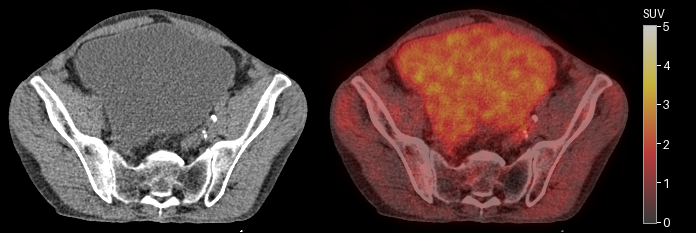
PET/CT with FDG, transverse slice; left: CT; right: fused PET/CT.
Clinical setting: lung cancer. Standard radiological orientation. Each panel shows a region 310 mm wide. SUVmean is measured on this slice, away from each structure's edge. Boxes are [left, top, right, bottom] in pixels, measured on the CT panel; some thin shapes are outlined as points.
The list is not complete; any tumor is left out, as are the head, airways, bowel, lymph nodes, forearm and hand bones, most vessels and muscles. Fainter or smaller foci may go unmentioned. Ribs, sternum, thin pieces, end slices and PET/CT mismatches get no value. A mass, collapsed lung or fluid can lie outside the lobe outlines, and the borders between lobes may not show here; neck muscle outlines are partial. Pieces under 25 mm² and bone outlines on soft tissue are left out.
Pelvic level.
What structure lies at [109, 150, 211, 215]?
Sacrum, SUVmean about 0.6.
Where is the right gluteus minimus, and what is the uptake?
Outline 29,91 36,94 46,118 62,134 66,144 44,135 38,129 27,107; SUVmean about 0.8.
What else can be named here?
Left iliopsoas: [214, 77, 270, 138]; SUVmean about 0.8
Left iliac artery: [211, 114, 216, 122]
Left deep back muscles: [169, 208, 188, 216]
Right gluteus medius: outline 15,106 22,106 31,124 46,139 80,163 85,171 85,181 63,178 21,141 12,122; SUVmean about 0.8
Left gluteus maximus: [209, 170, 265, 218]; SUVmean about 0.9
Right iliopsoas: [52, 80, 100, 133]; SUVmean about 1.0
Left gluteus medius: outline 295,102 302,110 296,132 267,161 239,181 232,182 232,173 241,159 283,121; SUVmean about 0.8
Left iliac vein: [204, 123, 216, 139]
Right ilium: outline 37,76 56,94 74,124 84,134 96,137 105,145 111,174 110,201 95,192 74,146 50,121 46,103 30,82; SUVmean about 0.9
Left gluteus minimus: outline 283,91 288,93 288,104 282,119 268,135 254,141 268,124 278,94; SUVmean about 0.6
Left ilium: outline 277,74 287,77 290,85 277,94 267,124 243,148 222,195 206,206 204,197 212,181 212,146 221,140 234,139 243,132; SUVmean about 0.8
Right gluteus maximus: outline 44,167 116,207 120,211 119,218 87,212 70,204 44,175; SUVmean about 0.7
Right iliac artery: [92, 94, 100, 105]
Right deep back muscles: [123, 203, 156, 218]; SUVmean about 0.5